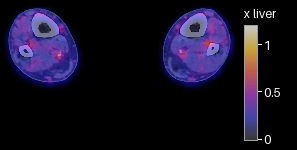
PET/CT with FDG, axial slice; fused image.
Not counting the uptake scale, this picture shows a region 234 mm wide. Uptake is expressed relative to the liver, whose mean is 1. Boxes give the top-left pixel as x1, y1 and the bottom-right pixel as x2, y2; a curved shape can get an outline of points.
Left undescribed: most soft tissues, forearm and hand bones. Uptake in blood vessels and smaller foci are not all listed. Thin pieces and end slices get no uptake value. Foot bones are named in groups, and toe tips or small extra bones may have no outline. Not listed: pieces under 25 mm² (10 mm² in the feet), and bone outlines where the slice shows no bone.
The slice passes through the lower legs.
Outlined structures:
Left fibula: x1=206 y1=42 x2=219 y2=55
Right fibula: x1=19 y1=45 x2=33 y2=56
Left tibia: x1=180 y1=13 x2=207 y2=36; mean uptake 0.1 times the liver's
Right tibia: x1=31 y1=13 x2=59 y2=36; mean uptake 0.1 times the liver's